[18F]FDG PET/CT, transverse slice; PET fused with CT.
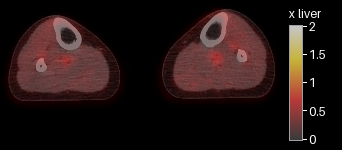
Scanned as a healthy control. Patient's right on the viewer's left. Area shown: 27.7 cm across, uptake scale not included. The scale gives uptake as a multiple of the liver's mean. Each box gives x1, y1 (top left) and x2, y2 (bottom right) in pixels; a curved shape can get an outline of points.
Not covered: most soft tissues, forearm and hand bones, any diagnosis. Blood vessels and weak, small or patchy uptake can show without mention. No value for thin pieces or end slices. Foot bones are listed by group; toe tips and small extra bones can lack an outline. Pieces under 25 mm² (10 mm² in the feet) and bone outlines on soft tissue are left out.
Lower legs.
Anatomy and uptake:
Left fibula: x1=237 y1=49 x2=246 y2=62
Right fibula: x1=36 y1=58 x2=46 y2=71
Left tibia: x1=200 y1=12 x2=227 y2=47; mean uptake 0.1 times the liver's
Right tibia: x1=53 y1=17 x2=81 y2=50; mean uptake 0.1 times the liver's